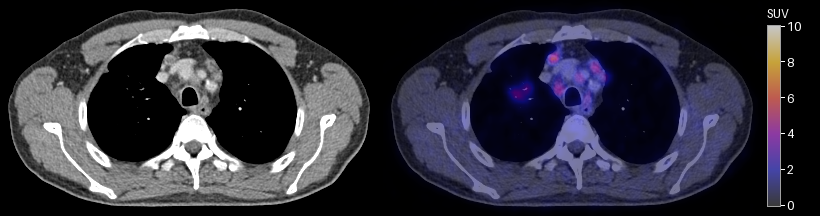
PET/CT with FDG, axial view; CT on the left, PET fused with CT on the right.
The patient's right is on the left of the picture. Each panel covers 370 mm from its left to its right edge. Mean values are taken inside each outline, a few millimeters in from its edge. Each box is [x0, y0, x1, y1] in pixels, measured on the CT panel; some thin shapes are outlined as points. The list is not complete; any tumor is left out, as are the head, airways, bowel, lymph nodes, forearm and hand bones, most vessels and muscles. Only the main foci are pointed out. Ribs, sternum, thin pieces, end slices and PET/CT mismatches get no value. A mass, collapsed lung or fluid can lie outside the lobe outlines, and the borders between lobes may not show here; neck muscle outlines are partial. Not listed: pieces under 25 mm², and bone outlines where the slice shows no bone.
Thoracic level.
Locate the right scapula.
Outline 48,122 60,126 62,144 68,155 93,180 110,189 113,197 91,189 88,178 62,150 59,138 44,127.
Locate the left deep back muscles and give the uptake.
At [199, 162, 229, 185]; SUVmean about 0.7.
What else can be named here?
Left upper lobe: [204, 42, 295, 161]; SUVmean about 0.4
Sternum: [171, 24, 207, 40]
Vertebrae (parts of two levels): [177, 115, 210, 142] and [199, 146, 210, 159] and [176, 147, 187, 157] and [176, 155, 199, 188] and [162, 161, 170, 168] and [216, 161, 225, 168]
Right deep back muscles: [158, 164, 189, 186]; SUVmean about 0.9
Right ribs: [112, 35, 141, 57] and [79, 104, 86, 129] and [143, 137, 178, 168] and [89, 144, 111, 166]
Left ribs: [242, 36, 263, 49] and [295, 110, 303, 135] and [208, 135, 238, 170] and [272, 153, 292, 171]
Right upper lobe: [89, 44, 185, 160]; SUVmean about 0.4 away from the focus
Left scapula: outline 330,114 334,115 335,119 323,133 318,154 301,173 296,189 288,192 303,166 317,151 321,140 321,119
There is a focus of increased uptake in the chest, right of the midline, next to the right upper lobe (peak SUV 5.1 in this picture), at [166, 53, 175, 62]. Focal uptake in the chest, left of the midline, next to the left upper lobe, at [208, 63, 217, 72]: peak SUV 4.0 in this picture. Focal uptake in the chest, right of the midline, next to the right upper lobe, at [171, 83, 181, 94]: peak SUV 4.0 in this picture. A focus of increased uptake lies in the right lung field, in or next to the right upper lobe, at [129, 90, 139, 98]; peak SUV 3.8 in this picture. Focal uptake at the edge of the right upper lobe, at [141, 86, 145, 92]: peak SUV 3.4 in this picture. There is a focus of increased uptake in the chest, near the midline (peak SUV 3.2 in this picture), at [194, 75, 199, 80].